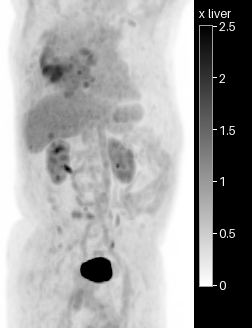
FDG PET of the trunk, maximum intensity projection, right anterior oblique view, rotated 35°, from the shoulders to the upper thighs; darker means more uptake.
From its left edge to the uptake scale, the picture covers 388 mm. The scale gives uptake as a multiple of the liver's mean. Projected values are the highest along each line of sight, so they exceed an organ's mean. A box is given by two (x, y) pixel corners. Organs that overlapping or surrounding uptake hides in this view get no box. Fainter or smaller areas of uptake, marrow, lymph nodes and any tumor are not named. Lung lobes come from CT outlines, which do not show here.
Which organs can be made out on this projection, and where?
From top to bottom:
- Liver: (23, 89)-(120, 158); projected value about 1.1 x the liver's mean
- Left kidney: (104, 139)-(136, 188); peak uptake 1.9 times the liver's mean
- Right kidney: (40, 139)-(72, 188); peak over 2.5 x liver, where the scale ends
- Urinary bladder: (78, 257)-(113, 283); peak over 2.5 x liver, where the scale ends
Increased uptake in the chest, right of the midline covers (39, 52)-(70, 83) (peak uptake 2.1 times the liver's mean).